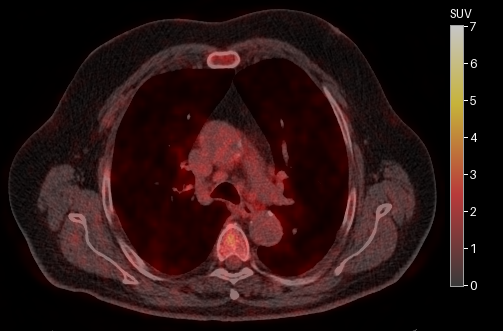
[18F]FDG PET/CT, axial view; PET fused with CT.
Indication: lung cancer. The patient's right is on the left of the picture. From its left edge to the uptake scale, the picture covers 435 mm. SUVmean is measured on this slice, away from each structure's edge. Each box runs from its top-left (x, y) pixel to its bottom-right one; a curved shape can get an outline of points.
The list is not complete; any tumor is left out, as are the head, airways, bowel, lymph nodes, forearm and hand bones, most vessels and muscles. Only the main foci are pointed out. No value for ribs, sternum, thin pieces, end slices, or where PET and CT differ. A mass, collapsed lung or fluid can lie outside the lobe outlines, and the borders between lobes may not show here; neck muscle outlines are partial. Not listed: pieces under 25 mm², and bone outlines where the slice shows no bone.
The slice passes through the chest.
Anatomy and uptake:
Left lower lobe: (258, 218) to (335, 274); SUVmean 0.7
Right lower lobe: outline (216, 230) (214, 241) (201, 261) (185, 271) (166, 271) (171, 268) (167, 264) (176, 256)
Left upper lobe: (235, 59) to (346, 229); SUVmean 0.6
Right upper lobe: (112, 70) to (232, 269); SUVmean 0.6
Aorta: (201, 121) to (243, 162) and (249, 210) to (281, 246); SUVmean 1.4
Pulmonary artery: (252, 163) to (274, 200)
Left deep back muscles: (239, 278) to (277, 297); SUVmean 0.7
Right deep back muscles: (193, 278) to (228, 297); SUVmean 0.5
Left scapula: outline (385, 203) (390, 204) (391, 207) (378, 220) (376, 231) (370, 242) (336, 273) (335, 270) (341, 262) (357, 252) (368, 240) (375, 225) (377, 208)
Right scapula: outline (71, 213) (78, 213) (84, 217) (91, 245) (131, 275) (135, 283) (124, 282) (122, 273) (88, 245) (83, 226) (69, 218)
Sternum: (207, 50) to (239, 68)
Vertebrae (parts of two levels): (216, 224) to (248, 260) and (209, 269) to (252, 282) and (230, 289) to (237, 299); SUVmean 2.4
Right ribs: (103, 172) to (114, 223) and outline (121, 243) (124, 243) (149, 270) (161, 278) (155, 278) (139, 269) (131, 262)
Left ribs: (328, 93) to (349, 151) and (342, 190) to (354, 232) and (252, 262) to (309, 284)